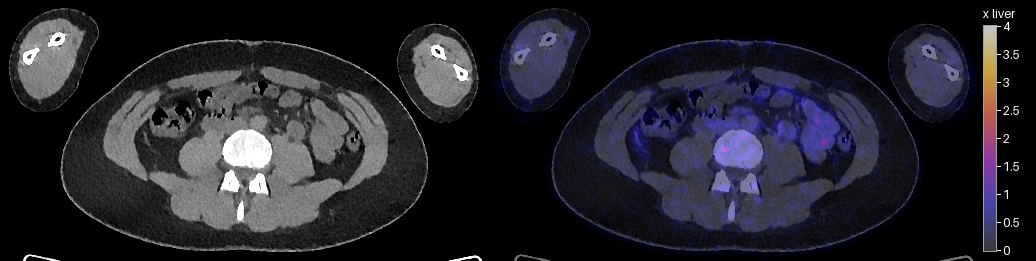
[18F]FDG PET/CT, axial slice; left: CT; right: fused PET/CT.
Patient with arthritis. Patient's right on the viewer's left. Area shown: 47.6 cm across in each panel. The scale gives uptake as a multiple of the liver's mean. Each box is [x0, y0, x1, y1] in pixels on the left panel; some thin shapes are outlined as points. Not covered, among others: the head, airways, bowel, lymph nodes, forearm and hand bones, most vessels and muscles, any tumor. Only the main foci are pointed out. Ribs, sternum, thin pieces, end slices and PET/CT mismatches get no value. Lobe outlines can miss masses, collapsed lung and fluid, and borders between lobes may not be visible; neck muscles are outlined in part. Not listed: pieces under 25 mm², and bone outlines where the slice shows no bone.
Abdominal level.
The aorta is at [250, 115, 266, 130]. Left deep back muscles, [249, 187, 314, 229], mean uptake 0.2 times the liver's. Right deep back muscles [173, 184, 235, 226]: mean uptake 0.2 times the liver's. Left psoas, [272, 136, 311, 178], mean uptake 0.2 times the liver's. The right psoas is at [181, 130, 221, 174], mean uptake 0.2 times the liver's. The vertebrae (parts of two levels) are at [222, 131, 272, 168] and [220, 169, 233, 190] and [256, 172, 267, 194] and [227, 178, 238, 190] and [250, 180, 259, 191] and [237, 203, 242, 219], mean uptake 0.8 times the liver's.